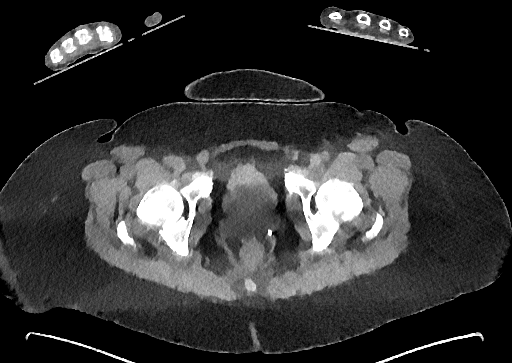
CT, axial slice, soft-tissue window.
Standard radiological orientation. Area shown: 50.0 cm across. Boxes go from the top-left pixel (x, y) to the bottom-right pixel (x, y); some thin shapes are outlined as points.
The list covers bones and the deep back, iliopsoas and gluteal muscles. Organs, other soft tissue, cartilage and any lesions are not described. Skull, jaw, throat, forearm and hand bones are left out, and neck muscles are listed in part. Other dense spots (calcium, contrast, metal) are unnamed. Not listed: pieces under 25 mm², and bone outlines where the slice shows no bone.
The slice passes through the pelvis.
The left acetabulum, superior pubic ramus and ischium are at outline (285, 172) (303, 176) (315, 185) (309, 201) (313, 215) (323, 213) (337, 222) (337, 231) (324, 249) (312, 250) (312, 232) (305, 220) (302, 199) (285, 188). Right acetabulum, superior pubic ramus and ischium: outline (199, 173) (211, 176) (212, 189) (208, 197) (195, 202) (194, 217) (186, 239) (188, 254) (183, 257) (167, 246) (159, 237) (159, 230) (189, 215) (189, 204) (181, 190). Coccyx or lowest sacrum at (245, 281) to (255, 290). Left femur at (316, 178) to (364, 221) and (365, 213) to (383, 238). The right femur is at (135, 184) to (183, 227) and (116, 221) to (134, 244). Left gluteus maximus at outline (397, 228) (404, 231) (404, 244) (384, 264) (313, 292) (283, 298) (272, 295) (272, 280) (281, 274) (312, 260) (353, 253) (384, 239). The right gluteus maximus is at outline (97, 233) (124, 253) (207, 271) (227, 283) (231, 295) (223, 299) (209, 298) (123, 269) (95, 249) (94, 236). Right gluteus medius: (91, 193) to (117, 236). Left iliopsoas muscle at (328, 153) to (359, 184). The right iliopsoas muscle is at (137, 159) to (166, 181).